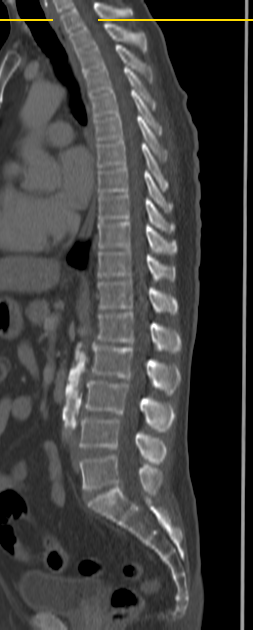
Sagittal CT along the spine; the yellow line, broken over the vertebra, marks the level of the next picture.
The line crosses the T1 vertebral body.
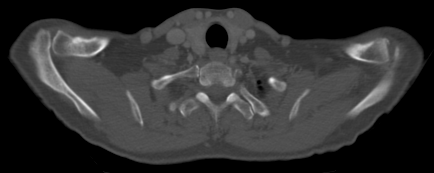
CT, axial slice, bone window.
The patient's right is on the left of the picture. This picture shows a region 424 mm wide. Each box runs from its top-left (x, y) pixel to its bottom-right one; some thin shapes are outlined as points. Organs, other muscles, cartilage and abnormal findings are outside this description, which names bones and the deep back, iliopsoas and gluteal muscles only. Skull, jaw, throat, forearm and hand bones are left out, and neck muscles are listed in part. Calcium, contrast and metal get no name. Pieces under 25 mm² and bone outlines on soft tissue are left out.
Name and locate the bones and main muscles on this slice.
| Structure | Location |
|---|---|
| T1 vertebra | (199, 62) to (235, 86) and (199, 97) to (229, 122) |
| part of T2 | (227, 93) to (252, 118) and (179, 99) to (198, 115) and (196, 93) to (207, 99) |
| left 1st rib | (268, 77) to (286, 90) |
| left 2nd rib | outline (238, 86) (241, 86) (254, 98) (260, 100) (266, 107) (267, 115) (261, 115) (256, 112) (238, 91) |
| right 1st rib | outline (195, 67) (197, 67) (197, 72) (194, 76) (181, 76) (171, 79) (161, 89) (156, 89) (153, 86) (153, 80) |
| right 2nd rib | (170, 102) to (182, 109) |
| left clavicle | (345, 39) to (388, 63) |
| right clavicle | (52, 31) to (109, 56) |
| left scapula | outline (391, 71) (391, 84) (387, 93) (354, 116) (347, 115) and (291, 91) to (309, 116) and (394, 47) to (400, 64) |
| right scapula | outline (40, 30) (49, 32) (52, 38) (50, 58) (54, 67) (98, 118) (83, 114) (68, 97) (38, 76) (30, 45) and (127, 94) to (141, 123) |
| left deep back muscles | (222, 110) to (249, 136) |
| right deep back muscles | (182, 108) to (210, 135) |